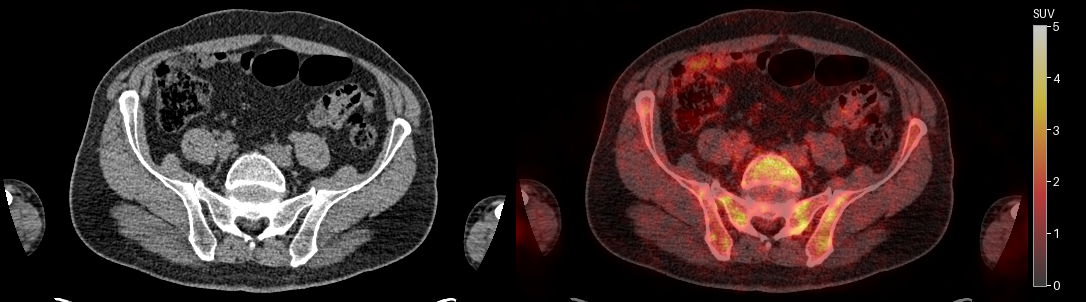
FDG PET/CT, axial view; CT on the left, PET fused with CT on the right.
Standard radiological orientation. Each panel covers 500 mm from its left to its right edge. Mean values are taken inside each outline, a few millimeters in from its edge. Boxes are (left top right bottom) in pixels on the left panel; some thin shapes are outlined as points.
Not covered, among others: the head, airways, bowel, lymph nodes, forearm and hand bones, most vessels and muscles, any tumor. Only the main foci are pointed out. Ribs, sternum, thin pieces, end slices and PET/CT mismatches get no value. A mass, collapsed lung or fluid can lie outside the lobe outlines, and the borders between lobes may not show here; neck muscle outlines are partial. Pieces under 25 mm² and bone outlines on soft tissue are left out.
Pelvic level.
| Structure | Location | Uptake |
|---|---|---|
| left iliac artery | (289 132 299 140) | - |
| right iliac artery | (220 130 233 142) | - |
| left iliac vein | (264 144 293 168) | SUVmean 1.4 |
| right iliac vein | (217 140 231 159) | - |
| left deep back muscles | (257 240 287 265) | SUVmean 0.8 |
| right deep back muscles | (217 235 245 260) | SUVmean 0.6 |
| left gluteus maximus | (317 229 368 262) | SUVmean 0.6 |
| right gluteus maximus | (111 204 190 262) | SUVmean 0.7 |
| left gluteus medius | outline 406,141 413,150 414,165 404,193 379,213 358,220 339,234 326,236 323,224 332,210 380,178 | SUVmean 0.8 |
| right gluteus medius | outline 107,120 116,124 126,154 140,173 180,201 187,215 182,225 174,225 137,200 118,193 107,182 100,165 101,130 | SUVmean 0.7 |
| left psoas | (294 134 328 168) | SUVmean 0.9 |
| left iliacus | outline 386,137 384,156 370,174 334,188 320,185 321,178 330,177 341,167 367,167 377,156 | SUVmean 0.8 |
| right psoas | (183 129 216 162) | SUVmean 0.9 |
| right iliacus | (158 157 191 179) and (138 121 146 154) | SUVmean 0.6 |
| left ilium | outline 395,118 404,118 410,126 410,133 373,179 328,207 317,227 316,251 305,262 292,266 289,251 292,240 314,205 318,190 345,189 370,177 385,157 | SUVmean 2.2 |
| right ilium | outline 126,90 137,92 137,140 143,157 167,178 193,186 203,219 216,240 213,259 204,260 195,253 189,240 188,209 180,195 164,185 135,154 120,109 120,97 | SUVmean 1.9 |
| sacrum | (195 181 314 240) | SUVmean 2.1 |
| vertebra | (226 155 283 189) | SUVmean 2.8 |